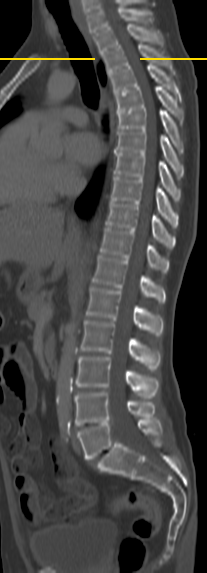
The yellow line on this side view shows where the following axial slice lies.
The line crosses the T3 vertebral body.
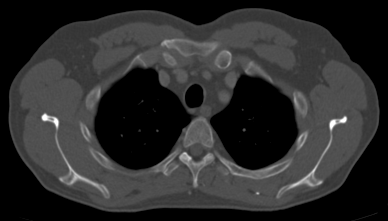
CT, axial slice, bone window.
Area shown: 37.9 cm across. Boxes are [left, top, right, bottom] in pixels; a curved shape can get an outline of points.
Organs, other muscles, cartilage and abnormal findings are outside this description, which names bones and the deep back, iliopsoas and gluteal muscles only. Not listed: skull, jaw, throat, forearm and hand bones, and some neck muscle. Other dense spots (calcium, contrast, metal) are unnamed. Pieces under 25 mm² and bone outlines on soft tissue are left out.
The T3 vertebra is at [183, 118, 213, 146] and [180, 158, 213, 186]. The part of T4 is at [163, 163, 177, 174] and [180, 152, 190, 158] and [218, 167, 227, 174] and [203, 153, 213, 158]. Left 1st rib: [245, 61, 271, 82]. Left 2nd rib at [294, 92, 307, 117]. Left 3rd rib: [297, 130, 307, 149]. Left 4th rib: outline 215,151 227,161 246,170 267,169 291,160 282,171 262,179 254,179 230,172. Right 1st rib at [125, 55, 145, 72]. The right 2nd rib is at [86, 87, 99, 108]. The right 3rd rib is at [80, 123, 90, 140]. Right 4th rib at [149, 148, 180, 171] and [91, 149, 113, 169]. Sternum at [164, 39, 221, 55]. The left clavicle is at [214, 49, 231, 68]. Right clavicle at [163, 51, 175, 64]. Left scapula at outline 343,116 346,121 333,128 331,143 315,171 321,182 314,186 302,184 290,188 278,197 280,188 297,181 313,168 329,141 330,120. Right scapula at outline 44,113 58,119 58,143 70,165 79,174 103,184 109,193 107,197 83,181 66,184 60,180 68,169 55,141 54,126 41,118. Left deep back muscles: [202, 167, 228, 188]. Right deep back muscles: [160, 167, 190, 188].